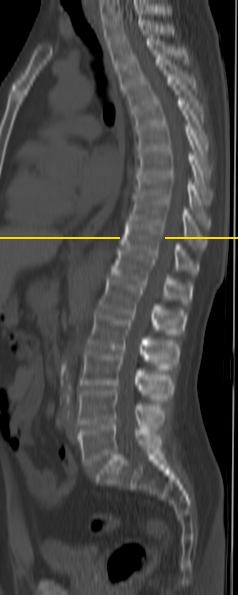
Sagittal CT along the spine; the yellow line, broken over the vertebra, marks the level of the next picture.
The line crosses the T11 vertebral body.
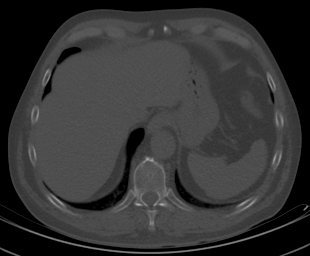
Axial CT, bone window.
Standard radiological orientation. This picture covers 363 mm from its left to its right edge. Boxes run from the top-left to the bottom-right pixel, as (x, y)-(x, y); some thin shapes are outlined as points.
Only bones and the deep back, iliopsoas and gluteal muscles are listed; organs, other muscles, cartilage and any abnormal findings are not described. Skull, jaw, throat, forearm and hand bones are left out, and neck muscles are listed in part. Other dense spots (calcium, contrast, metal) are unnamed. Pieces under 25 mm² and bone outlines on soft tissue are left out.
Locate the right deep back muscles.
At (93, 211)-(146, 231).
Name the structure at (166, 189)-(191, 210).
Left 11th rib.
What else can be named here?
Right 7th rib: (42, 69)-(50, 86)
Left 10th rib: (226, 197)-(256, 216)
Right 10th rib: (47, 193)-(73, 214)
Right 8th rib: (31, 106)-(38, 123)
Left 8th rib: (275, 111)-(282, 127)
Left deep back muscles: (156, 211)-(214, 232)
Left 7th rib: (267, 73)-(275, 91)
Part of T10: (147, 210)-(156, 228)
Right 11th rib: (113, 190)-(134, 211)
Left 9th rib: (272, 151)-(281, 168)
T11 vertebra: (133, 160)-(174, 210)
Right 9th rib: (28, 146)-(35, 165)